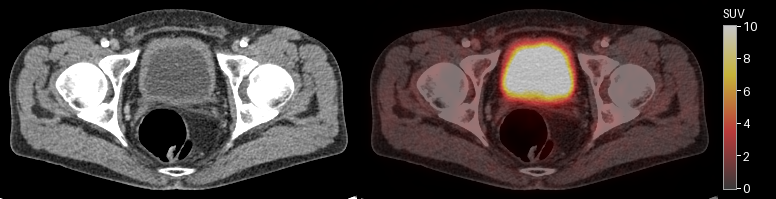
FDG PET/CT, transverse slice; CT on the left, PET fused with CT on the right.
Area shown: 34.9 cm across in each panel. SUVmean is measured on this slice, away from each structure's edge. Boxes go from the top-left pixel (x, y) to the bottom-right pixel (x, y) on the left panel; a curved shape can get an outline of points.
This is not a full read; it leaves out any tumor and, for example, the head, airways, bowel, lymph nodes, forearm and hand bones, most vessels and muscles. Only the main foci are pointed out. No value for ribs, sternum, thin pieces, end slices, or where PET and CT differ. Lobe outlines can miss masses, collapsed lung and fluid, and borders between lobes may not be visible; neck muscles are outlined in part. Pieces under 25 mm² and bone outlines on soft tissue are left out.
Pelvic level.
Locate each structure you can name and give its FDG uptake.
Anatomy and uptake:
Urinary bladder: (139, 37) to (214, 103); peak above SUV 10, the top of the scale
Left external iliac or femoral artery: (241, 36) to (248, 46)
Right femoral artery: (101, 39) to (108, 46)
Left external iliac or femoral vein: (232, 41) to (240, 51)
Right femoral vein: (110, 39) to (118, 49)
Left gluteus maximus: outline (327, 121) (332, 122) (334, 131) (328, 142) (317, 148) (266, 158) (221, 177) (202, 174) (236, 147) (273, 130); SUVmean 0.7
Right gluteus maximus: outline (27, 124) (69, 127) (103, 139) (143, 164) (154, 175) (151, 180) (142, 180) (94, 160) (39, 148) (28, 142) (25, 135); SUVmean 0.7
Left gluteus medius: (298, 81) to (329, 125); SUVmean 0.7
Right gluteus medius: (16, 76) to (46, 123); SUVmean 0.8
Left gluteus minimus: outline (306, 69) (311, 73) (309, 97) (298, 111) (291, 115) (287, 114) (301, 91)
Right gluteus minimus: (38, 84) to (60, 112)
Left iliopsoas: (247, 35) to (286, 60); SUVmean 0.6
Right iliopsoas: (65, 35) to (100, 57); SUVmean 0.7
Left hip bone around the acetabulum: outline (217, 54) (242, 55) (255, 61) (255, 68) (242, 78) (239, 88) (248, 100) (270, 106) (278, 112) (233, 140) (231, 137) (237, 125) (236, 100) (231, 81) (220, 67); SUVmean 1.0
Right hip bone around the acetabulum: outline (134, 51) (138, 51) (135, 64) (122, 75) (116, 98) (119, 139) (103, 126) (82, 119) (79, 109) (89, 108) (106, 97) (110, 90) (110, 78) (99, 67) (99, 61) (110, 55) (126, 55); SUVmean 1.0
Coccyx or lowest sacrum: (160, 167) to (193, 176)
Left femur: (247, 64) to (293, 109); SUVmean 0.5
Right femur: (56, 62) to (107, 111); SUVmean 0.6